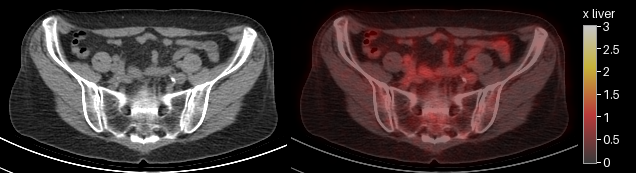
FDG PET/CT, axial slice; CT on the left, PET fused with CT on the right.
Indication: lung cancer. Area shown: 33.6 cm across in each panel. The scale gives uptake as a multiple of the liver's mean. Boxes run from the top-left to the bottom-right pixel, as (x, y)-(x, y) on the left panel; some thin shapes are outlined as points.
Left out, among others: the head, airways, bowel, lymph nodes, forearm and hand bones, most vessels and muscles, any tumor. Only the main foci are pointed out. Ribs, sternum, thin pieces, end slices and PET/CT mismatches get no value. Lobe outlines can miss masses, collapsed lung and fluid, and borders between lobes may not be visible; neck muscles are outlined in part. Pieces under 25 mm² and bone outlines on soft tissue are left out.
Pelvis.
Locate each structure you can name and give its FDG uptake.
| Structure | Location | Uptake |
|---|---|---|
| right iliac artery | (113, 56)-(118, 63) | - |
| left iliac vein | (174, 73)-(185, 83) | - |
| right iliac vein | (111, 64)-(120, 74) | - |
| left deep back muscles | (157, 141)-(165, 145) | - |
| right deep back muscles | (114, 136)-(138, 148) | - |
| left gluteus maximus | outline (236, 103) (239, 109) (230, 122) (206, 135) (189, 139) (206, 122) | mean uptake 0.2 times the liver's |
| right gluteus maximus | outline (55, 99) (75, 112) (96, 135) (84, 133) (68, 122) (56, 110) | mean uptake 0.2 times the liver's |
| left gluteus medius | outline (256, 53) (262, 57) (262, 66) (251, 85) (208, 116) (213, 90) (243, 69) | mean uptake 0.2 times the liver's |
| right gluteus medius | outline (34, 48) (40, 50) (75, 85) (81, 101) (79, 110) (66, 102) (44, 81) (32, 57) | mean uptake 0.3 times the liver's |
| right gluteus minimus | (43, 44)-(50, 58) | - |
| left iliopsoas | (179, 52)-(236, 83) | mean uptake 0.3 times the liver's |
| right iliopsoas | (67, 53)-(111, 81) | mean uptake 0.3 times the liver's |
| left ilium | outline (246, 28) (252, 29) (256, 35) (245, 60) (211, 86) (201, 123) (195, 130) (185, 132) (183, 119) (191, 96) (190, 90) (216, 78) (233, 62) | mean uptake 0.4 times the liver's |
| right ilium | outline (51, 17) (55, 19) (55, 36) (62, 59) (75, 73) (98, 88) (102, 127) (100, 131) (94, 130) (85, 118) (80, 84) (51, 56) (47, 48) (42, 23) | mean uptake 0.4 times the liver's |
| sacrum | (99, 88)-(189, 143) | mean uptake 0.4 times the liver's |